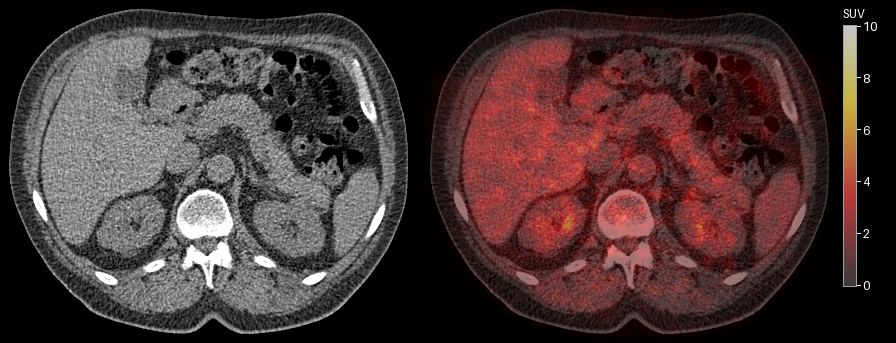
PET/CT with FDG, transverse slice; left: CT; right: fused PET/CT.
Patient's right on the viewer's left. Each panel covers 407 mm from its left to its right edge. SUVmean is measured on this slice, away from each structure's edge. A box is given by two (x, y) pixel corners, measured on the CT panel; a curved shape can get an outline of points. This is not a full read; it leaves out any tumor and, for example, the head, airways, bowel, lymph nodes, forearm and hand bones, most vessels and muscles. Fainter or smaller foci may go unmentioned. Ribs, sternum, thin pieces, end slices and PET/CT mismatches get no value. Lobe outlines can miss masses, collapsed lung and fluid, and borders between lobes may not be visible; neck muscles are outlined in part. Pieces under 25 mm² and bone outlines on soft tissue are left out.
Abdominal level.
Outlined structures:
Left adrenal gland: (248, 168)-(270, 185)
Right adrenal gland: (156, 182)-(165, 188)
Gallbladder: (114, 66)-(147, 101) and (139, 103)-(145, 113); SUVmean 1.9, below the liver
Left kidney: (254, 200)-(324, 256); SUVmean 2.3, similar to the liver
Right kidney: (97, 196)-(164, 252); SUVmean 2.8, similar to the liver
Liver: (42, 37)-(184, 244); SUVmean 2.6
Pancreas: outline (222, 94) (244, 94) (252, 100) (267, 119) (267, 128) (262, 133) (269, 134) (273, 144) (287, 154) (297, 174) (316, 180) (329, 189) (327, 205) (280, 190) (239, 125) (215, 116) (200, 118) (203, 106); SUVmean 2.2, below the liver
Spleen: (333, 168)-(378, 253); SUVmean 1.8, below the liver
Stomach: (165, 80)-(181, 93)
Aorta: (206, 154)-(235, 182); SUVmean 2.3, similar to the liver
Inferior vena cava: (166, 142)-(199, 173); SUVmean 1.8, below the liver
Portal and splenic vein: (196, 117)-(225, 130) and (251, 145)-(258, 155)
Left deep back muscles: (217, 259)-(296, 310); SUVmean 1.1
Right deep back muscles: (122, 265)-(201, 307); SUVmean 1.6
Left psoas: (237, 220)-(242, 228)
Vertebrae (parts of two levels): (177, 189)-(232, 238) and (219, 240)-(232, 269) and (182, 245)-(193, 269) and (193, 250)-(224, 287); SUVmean 2.5
Right ribs: (33, 189)-(45, 219) and (143, 260)-(164, 270) and (96, 271)-(116, 282)
Left ribs: (360, 102)-(375, 119) and (368, 205)-(384, 235) and (254, 256)-(275, 267) and (303, 273)-(326, 282)
On PET there is increased uptake at (275, 221)-(281, 232), in or next to the left kidney (peak SUV 5.0 in this picture). Increased uptake in or close to the right kidney lies at (140, 215)-(152, 230); peak SUV 6.0 in this picture.